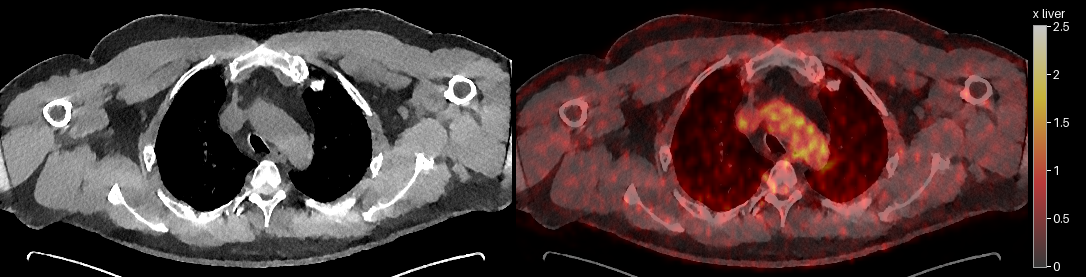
FDG PET/CT, axial slice; CT on the left, PET fused with CT on the right.
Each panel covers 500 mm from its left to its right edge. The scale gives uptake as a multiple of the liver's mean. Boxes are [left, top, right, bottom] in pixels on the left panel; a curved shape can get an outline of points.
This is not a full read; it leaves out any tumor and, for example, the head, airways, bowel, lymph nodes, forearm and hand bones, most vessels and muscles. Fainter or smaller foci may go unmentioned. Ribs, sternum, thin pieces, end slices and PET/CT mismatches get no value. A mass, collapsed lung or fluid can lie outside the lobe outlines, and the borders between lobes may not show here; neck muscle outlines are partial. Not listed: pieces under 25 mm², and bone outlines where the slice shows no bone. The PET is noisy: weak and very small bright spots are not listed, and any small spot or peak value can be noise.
Thoracic level.
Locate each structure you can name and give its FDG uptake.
The left upper lobe is at [292, 74, 372, 202], mean uptake 0.4 times the liver's. Right upper lobe [153, 68, 255, 212]: mean uptake 0.4 times the liver's. Aorta, [249, 101, 314, 168], mean uptake 1.2 times the liver's. Left deep back muscles [272, 204, 305, 231]: mean uptake 0.3 times the liver's. Right deep back muscles, [231, 205, 262, 231], mean uptake 0.5 times the liver's. Left humerus, [447, 75, 476, 103], mean uptake 0.3 times the liver's. Right humerus [41, 98, 71, 126]: mean uptake 0.4 times the liver's. The left scapula is at outline 421,154 428,161 432,161 432,166 421,172 403,196 392,205 376,212 369,220 365,219 365,213 371,207 389,203 408,185 414,176 416,158. The right scapula is at outline 113,186 119,187 123,200 130,209 149,223 162,223 165,231 156,231 136,219 125,206 110,202 109,193. Sternum: [231, 44, 291, 76]. Vertebrae (parts of two levels) [250, 161, 281, 188] and outline 282,193 284,199 272,209 268,228 264,229 264,212 260,206 250,202 250,198 264,203 and [250, 193, 258, 199] and [236, 206, 246, 215]: mean uptake 0.6 times the liver's. The right ribs are at [171, 56, 213, 98] and [144, 147, 154, 171] and outline 248,189 248,194 234,210 207,221 181,217 158,195 160,192 166,198 190,207 197,215 218,209 241,197. The left ribs are at [301, 59, 307, 74] and outline 337,73 364,99 371,115 366,114 365,110 357,104 and [312, 82, 322, 89] and [371, 155, 380, 177] and [303, 199, 354, 212].